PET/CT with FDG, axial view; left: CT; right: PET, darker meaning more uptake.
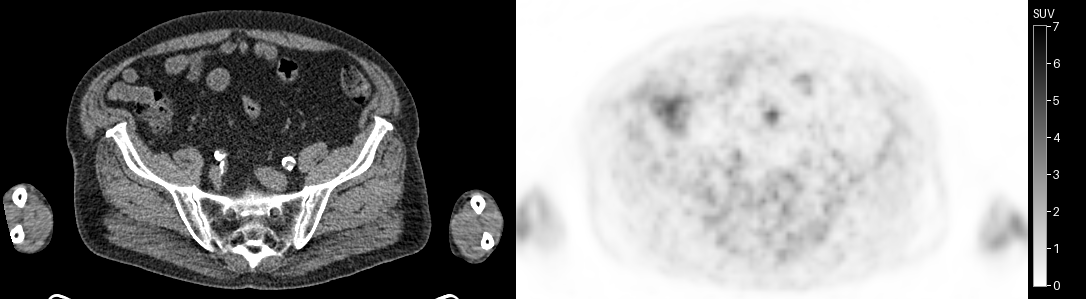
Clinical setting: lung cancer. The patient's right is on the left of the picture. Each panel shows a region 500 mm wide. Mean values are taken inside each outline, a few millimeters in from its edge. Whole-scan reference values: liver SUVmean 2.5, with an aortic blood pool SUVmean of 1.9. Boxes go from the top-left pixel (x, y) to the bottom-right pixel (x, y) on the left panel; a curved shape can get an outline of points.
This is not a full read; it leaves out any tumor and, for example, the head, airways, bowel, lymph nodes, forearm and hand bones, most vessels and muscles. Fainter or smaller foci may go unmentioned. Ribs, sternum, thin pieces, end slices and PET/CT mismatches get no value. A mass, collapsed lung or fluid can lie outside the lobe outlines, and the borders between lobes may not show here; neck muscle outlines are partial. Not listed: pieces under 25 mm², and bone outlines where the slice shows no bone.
Pelvis.
Left iliac artery at (283, 157) to (296, 169). Right iliac artery: (215, 150) to (225, 160). Left iliac vein (258, 167) to (290, 189): SUVmean about 2.2, similar to the liver. Right iliac vein: (209, 166) to (220, 180). Left deep back muscles at (263, 258) to (279, 269). Right deep back muscles (221, 252) to (247, 271): SUVmean about 1.0. Left gluteus maximus outline (391, 217) (397, 218) (400, 226) (390, 242) (313, 268) (297, 268) (297, 261) (303, 255) (332, 238) (367, 229): SUVmean about 0.7. Right gluteus maximus (104, 212) to (211, 271): SUVmean about 0.6. Left gluteus medius (320, 144) to (402, 229): SUVmean about 0.8. The right gluteus medius is at (98, 161) to (180, 228), SUVmean about 0.8. The left gluteus minimus is at outline (381, 144) (385, 146) (384, 156) (373, 176) (356, 185) (341, 188) (341, 184) (364, 172) (371, 165). Right gluteus minimus: outline (112, 146) (119, 150) (127, 166) (157, 188) (141, 185) (124, 176) (112, 156). Left iliopsoas (298, 124) to (373, 183): SUVmean about 1.0. The right iliopsoas is at (134, 138) to (202, 185), SUVmean about 1.1. Left ilium outline (375, 117) (390, 123) (391, 128) (377, 143) (370, 165) (331, 190) (311, 236) (297, 248) (298, 226) (308, 200) (306, 189) (336, 177) (360, 156) (374, 134): SUVmean about 1.6. Right ilium, outline (124, 121) (126, 134) (137, 156) (152, 172) (178, 186) (193, 187) (191, 196) (207, 235) (208, 248) (192, 236) (181, 219) (172, 193) (127, 165) (114, 138) (106, 136) (107, 130), SUVmean about 1.5. Sacrum (194, 190) to (307, 266): SUVmean about 1.4.